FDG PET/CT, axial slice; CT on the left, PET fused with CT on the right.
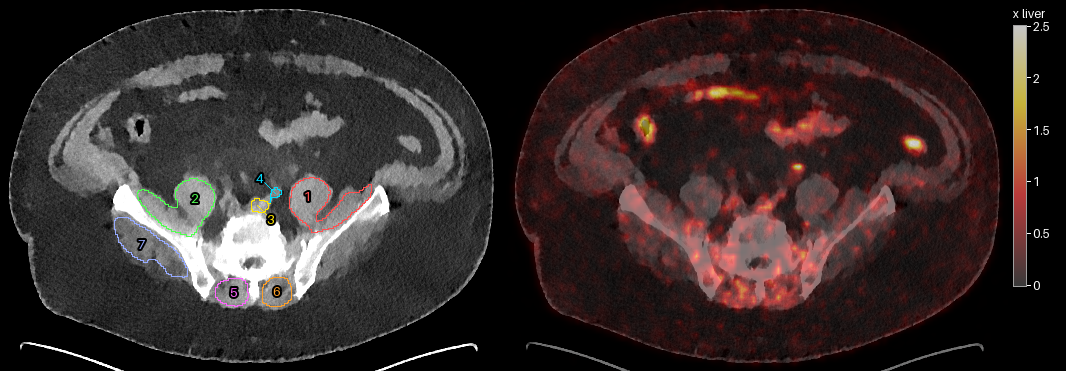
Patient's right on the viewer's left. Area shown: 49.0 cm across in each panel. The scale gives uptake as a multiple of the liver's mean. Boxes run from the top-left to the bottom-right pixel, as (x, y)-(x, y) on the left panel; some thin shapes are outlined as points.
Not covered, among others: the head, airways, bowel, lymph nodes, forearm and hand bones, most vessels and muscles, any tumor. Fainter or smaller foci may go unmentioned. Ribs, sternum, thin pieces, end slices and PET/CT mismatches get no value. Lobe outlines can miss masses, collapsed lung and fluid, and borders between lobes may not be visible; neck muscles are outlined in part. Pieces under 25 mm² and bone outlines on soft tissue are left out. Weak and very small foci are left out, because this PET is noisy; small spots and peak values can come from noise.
Pelvis.
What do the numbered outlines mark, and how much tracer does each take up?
1: left iliopsoas muscle, about 0.2 x liver
2: right iliopsoas muscle, about 0.3 x liver
3: left iliac vein
4: left iliac artery
5: right paraspinal muscles, about 0.8 x liver
6: left paraspinal muscles, about 0.7 x liver
7: right gluteus medius, about 0.2 x liver
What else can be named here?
Right iliac artery: (225, 190)-(231, 197)
Right iliac vein: (220, 198)-(228, 209)
Left gluteus medius: (318, 220)-(384, 277); about 0.2 x liver
Left iliac bone: outline (378, 185) (386, 192) (389, 210) (366, 221) (355, 222) (330, 242) (321, 252) (314, 282) (300, 297) (296, 296) (295, 269) (310, 240) (337, 231) (373, 195); about 0.4 x liver
Right iliac bone: outline (123, 183) (150, 219) (178, 239) (194, 240) (195, 251) (212, 278) (205, 299) (193, 288) (189, 268) (177, 246) (126, 211) (114, 207) (112, 197); about 0.5 x liver
Sacrum: (198, 237)-(306, 294); about 0.5 x liver
Vertebra: (229, 214)-(278, 234)
There is increased uptake outside the named organs at (402, 140)-(412, 146) and (136, 120)-(141, 126) (brightest of these: peak above the display maximum of 2.5 x liver).